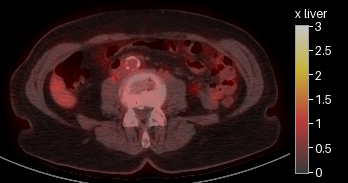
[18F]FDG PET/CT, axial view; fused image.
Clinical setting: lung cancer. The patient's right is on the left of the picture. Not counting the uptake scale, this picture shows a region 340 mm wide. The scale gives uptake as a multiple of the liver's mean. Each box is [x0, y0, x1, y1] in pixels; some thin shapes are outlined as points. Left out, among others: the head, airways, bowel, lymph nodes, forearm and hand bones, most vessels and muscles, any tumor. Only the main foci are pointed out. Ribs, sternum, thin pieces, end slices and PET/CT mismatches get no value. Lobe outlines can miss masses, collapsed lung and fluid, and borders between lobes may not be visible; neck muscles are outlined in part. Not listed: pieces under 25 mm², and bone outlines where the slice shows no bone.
The slice passes through the abdomen.
On this slice:
- Liver: [50, 75, 75, 107]; here 0.9 times the whole liver's mean
- Aorta: [124, 56, 139, 70]
- Inferior vena cava: [117, 67, 126, 78]
- Left deep back muscles: [152, 120, 192, 151]; mean uptake 0.3 times the liver's
- Right deep back muscles: [96, 126, 139, 152]; mean uptake 0.3 times the liver's
- Left psoas: [166, 76, 184, 110]; mean uptake 0.3 times the liver's
- Right psoas: [102, 78, 118, 113]; mean uptake 0.3 times the liver's
- Vertebrae (parts of two levels): [123, 77, 164, 106] and [152, 103, 165, 125] and [123, 106, 134, 125] and [149, 115, 159, 125] and [129, 117, 137, 125] and [142, 132, 149, 147]